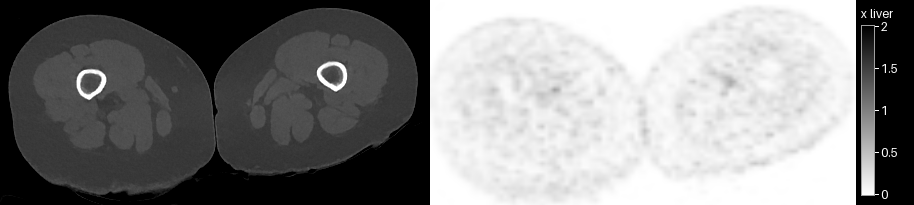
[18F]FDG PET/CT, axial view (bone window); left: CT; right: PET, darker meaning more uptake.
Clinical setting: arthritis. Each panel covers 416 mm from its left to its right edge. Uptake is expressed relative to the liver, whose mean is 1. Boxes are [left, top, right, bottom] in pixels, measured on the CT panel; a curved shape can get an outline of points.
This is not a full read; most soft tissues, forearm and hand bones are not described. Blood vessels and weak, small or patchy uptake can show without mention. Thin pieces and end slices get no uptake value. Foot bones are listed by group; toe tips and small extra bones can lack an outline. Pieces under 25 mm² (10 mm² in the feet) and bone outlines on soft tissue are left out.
The slice passes through the thighs.
Structures:
- Left femur: [316, 59, 349, 91]; mean uptake 0.1 times the liver's
- Right femur: [75, 67, 106, 98]; mean uptake 0.2 times the liver's